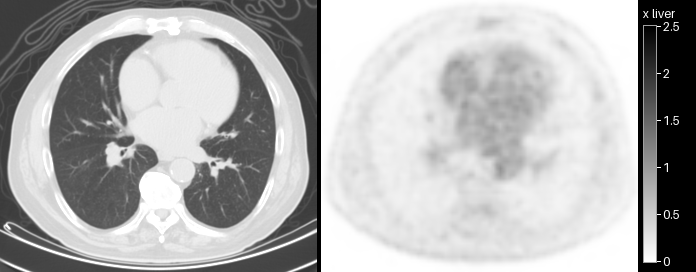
PET/CT with FDG, axial view (lung window); CT on the left, PET in inverted gray scale on the right.
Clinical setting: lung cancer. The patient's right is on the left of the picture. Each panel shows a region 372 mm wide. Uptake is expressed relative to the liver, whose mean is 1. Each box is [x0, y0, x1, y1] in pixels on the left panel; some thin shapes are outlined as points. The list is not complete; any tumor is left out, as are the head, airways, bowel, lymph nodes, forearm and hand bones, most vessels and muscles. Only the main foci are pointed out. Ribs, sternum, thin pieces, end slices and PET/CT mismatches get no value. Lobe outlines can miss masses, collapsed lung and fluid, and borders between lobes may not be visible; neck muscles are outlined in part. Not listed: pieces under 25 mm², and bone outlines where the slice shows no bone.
The slice passes through the chest.
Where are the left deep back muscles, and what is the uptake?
At [167, 227, 203, 246]; mean uptake 0.3 times the liver's.
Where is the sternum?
At [148, 18, 176, 32].
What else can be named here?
Right lower lobe: [53, 144, 157, 229] and [113, 135, 134, 149]; mean uptake 0.2 times the liver's
Left ventricle: [181, 82, 224, 114]
Aorta: [170, 158, 194, 181] and [159, 84, 177, 105]; mean uptake 0.8 times the liver's
Vertebrae (parts of three levels): [144, 178, 179, 208] and [147, 212, 158, 220] and [167, 213, 177, 220] and [149, 220, 176, 233] and [159, 236, 163, 241]
Myocardium: [186, 67, 237, 122]; mean uptake 0.6 times the liver's
Left atrium: [135, 106, 201, 151]; mean uptake 0.8 times the liver's
Right ribs: [58, 48, 85, 77] and [42, 103, 50, 127] and [43, 151, 53, 177] and outline 56,196 62,198 75,216 77,222 83,228 75,225 68,218 59,205 and outline 142,203 146,206 147,211 138,224 133,229 124,233 115,231 129,224 137,216
Right middle lobe: [49, 34, 151, 157]; mean uptake 0.2 times the liver's
Left lower lobe: [183, 144, 273, 228]; mean uptake 0.2 times the liver's
Right deep back muscles: [124, 227, 156, 243]; mean uptake 0.4 times the liver's
Left upper lobe: [201, 38, 276, 153]; mean uptake 0.2 times the liver's
Left ribs: [228, 40, 251, 57] and [268, 83, 279, 107] and [275, 130, 283, 154] and [255, 180, 272, 215] and outline 179,204 190,220 213,231 215,235 198,233 189,228 177,213 176,208
Right ventricle: [153, 43, 220, 82]; mean uptake 0.6 times the liver's
Right atrium: [119, 58, 158, 109]; mean uptake 0.8 times the liver's